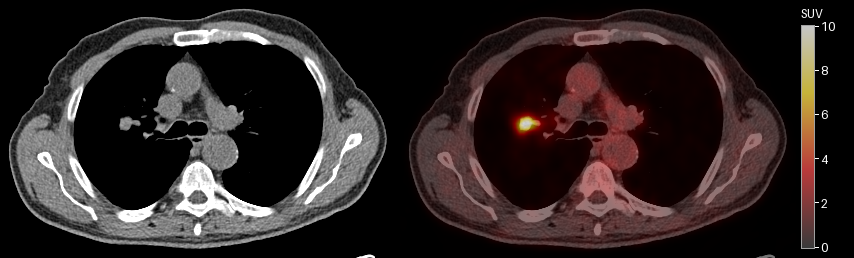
18F-FDG PET/CT, axial slice; left: CT; right: fused PET/CT.
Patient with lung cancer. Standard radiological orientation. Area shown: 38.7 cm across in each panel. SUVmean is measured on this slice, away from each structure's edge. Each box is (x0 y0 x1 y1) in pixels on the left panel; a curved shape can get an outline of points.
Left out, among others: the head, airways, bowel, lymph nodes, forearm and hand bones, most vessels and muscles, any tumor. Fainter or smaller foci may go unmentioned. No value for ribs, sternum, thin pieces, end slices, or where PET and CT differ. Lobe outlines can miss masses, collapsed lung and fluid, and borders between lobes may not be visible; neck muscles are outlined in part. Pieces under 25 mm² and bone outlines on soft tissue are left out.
Chest.
Anatomy and uptake:
- Lower lobe of the left lung: (222 153 308 206); mean SUV 0.4
- Lower lobe of the right lung: outline 182,139 189,142 188,157 160,197 135,209 124,208 107,197 106,193 165,164 175,154; mean SUV 0.4
- Upper lobe of the left lung: (189 42 322 166); mean SUV 0.4
- Upper lobe of the right lung: (75 45 181 194); mean SUV 0.5
- Aorta: (202 135 237 169) and (167 62 200 97); mean SUV 1.8
- Pulmonary artery: (207 99 234 129); mean SUV 2.0
- Left paraspinal muscles: (204 212 240 232); mean SUV 1.0
- Right paraspinal muscles: (156 213 192 232); mean SUV 0.9
- Left scapula: outline 356,133 361,136 360,142 344,152 334,178 306,202 308,196 332,176 347,138
- Right scapula: outline 41,152 49,154 66,192 78,203 90,207 95,218 63,192 57,174 38,159 37,156
- Sternum: (174 30 210 45)
- Vertebrae (parts of two levels): (167 162 232 215) and (195 222 200 234); mean SUV 1.9
- Right ribs: (69 87 81 120) and (72 159 94 197) and (119 204 155 221)
- Left ribs: (259 38 269 44) and (306 59 325 97) and outline 321,150 322,155 311,181 302,194 296,197 301,181 313,159 and outline 219,185 241,201 269,209 268,214 244,214 234,209 228,199 218,192
There is a focus of increased uptake in the right lung field, in or next to the upper lobe of the right lung (peak above the display maximum of SUV 10), at (114 114 141 134).